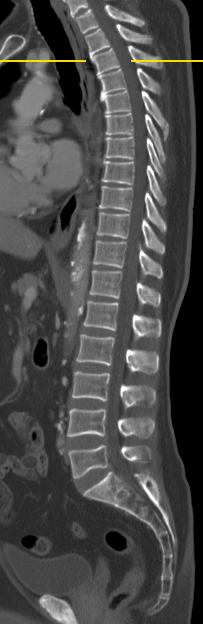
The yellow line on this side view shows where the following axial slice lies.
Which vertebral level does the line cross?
The slice is at T3.
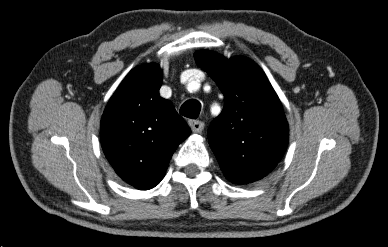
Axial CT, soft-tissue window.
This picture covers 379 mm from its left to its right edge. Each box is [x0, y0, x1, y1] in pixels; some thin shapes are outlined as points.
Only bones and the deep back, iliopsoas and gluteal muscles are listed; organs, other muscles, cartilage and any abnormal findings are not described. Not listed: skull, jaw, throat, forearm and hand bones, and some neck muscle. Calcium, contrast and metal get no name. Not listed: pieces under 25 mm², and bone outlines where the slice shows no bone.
On this slice:
- T3 vertebra: [175, 134, 208, 165] and outline 206,176 210,176 210,179 197,186 194,191 196,207 192,207 191,194 188,188 183,182 174,179 175,177 197,179
- Part of T4: [163, 185, 170, 195] and [214, 185, 220, 193] and [174, 173, 183, 178] and [200, 173, 210, 175]
- Left 2nd rib: [264, 69, 290, 108]
- Left 3rd rib: [285, 145, 293, 169]
- Left 4th rib: [217, 179, 259, 196]
- Right 2nd rib: [104, 64, 132, 101]
- Right 3rd rib: [94, 136, 99, 156]
- Right 4th rib: outline 170,170 171,177 160,193 148,198 129,198 118,193 111,185 113,182 129,190 149,190
- Sternum: [168, 32, 222, 54]
- Left scapula: outline 325,138 332,139 334,145 320,154 313,177 292,195 289,202 292,210 277,214 277,211 285,206 291,193 310,177 316,163 320,142
- Right scapula: outline 53,136 67,139 68,153 75,163 78,181 97,203 108,206 106,213 74,202 84,202 87,197 74,177 73,164 65,148 53,142
- Left deep back muscles: [198, 186, 225, 209]
- Right deep back muscles: [161, 185, 188, 207]